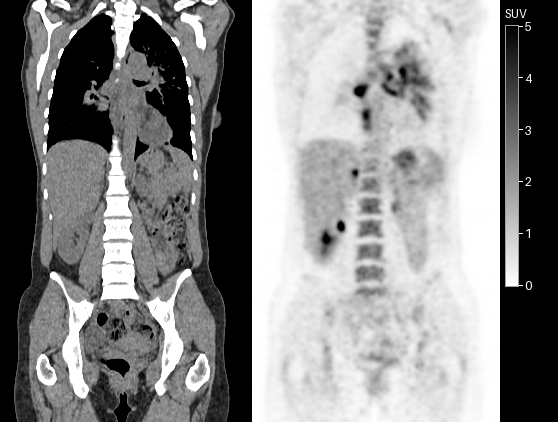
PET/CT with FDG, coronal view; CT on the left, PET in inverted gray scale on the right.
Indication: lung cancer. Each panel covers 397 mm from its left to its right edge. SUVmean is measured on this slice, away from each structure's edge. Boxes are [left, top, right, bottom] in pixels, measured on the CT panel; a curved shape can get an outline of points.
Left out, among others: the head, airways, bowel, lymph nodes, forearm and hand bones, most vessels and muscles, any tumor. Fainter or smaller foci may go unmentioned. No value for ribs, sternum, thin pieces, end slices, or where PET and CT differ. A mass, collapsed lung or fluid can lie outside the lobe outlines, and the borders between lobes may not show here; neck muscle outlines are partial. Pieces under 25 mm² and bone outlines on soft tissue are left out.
The plane lies in the middle of the trunk.
On this slice:
- Right adrenal gland: [101, 178, 102, 188] and [99, 191, 100, 196]
- Left kidney: [137, 176, 149, 194] and [155, 199, 159, 205]
- Right kidney: [57, 214, 90, 263]; SUVmean about 2.1
- Liver: [47, 141, 104, 245]; SUVmean about 1.6
- Left lower lobe: outline 153,105 165,111 169,118 172,117 171,114 189,111 190,153 192,158 187,151 178,145 172,145 170,142 174,136 172,128 166,116 and [135, 141, 146, 157]; SUVmean about 0.6
- Right lower lobe: [47, 69, 112, 149]; SUVmean about 0.5
- Left upper lobe: outline 141,15 145,15 146,17 150,17 159,26 160,29 170,38 171,42 173,43 177,52 179,54 179,57 182,62 182,65 184,69 184,78 185,79 185,83 187,86 187,95 186,97 187,98 187,102 189,105 189,110 180,110 179,112 170,113 169,109 166,108 165,106 164,99 167,105 173,105 174,104 173,99 167,93 161,93 162,88 160,87 159,84 160,86 166,86 168,90 171,90 172,86 174,86 177,90 179,90 181,92 182,88 179,85 176,85 175,75 174,74 172,76 167,76 167,68 169,67 169,64 168,63 165,67 165,64 163,61 158,61 157,63 155,63 154,59 148,65 147,63 148,56 149,59 150,60 151,59 151,56 149,53 153,53 154,56 156,55 155,49 150,44 146,48 143,44 141,44 140,46 142,47 142,52 140,52 139,50 135,50 133,48 132,43 130,42 130,36 132,35 134,23 140,18 and outline 154,90 156,90 160,96 158,97 157,95 155,95 154,97 159,99 159,102 164,110 156,104 152,104 147,100 146,96 147,98 150,98; SUVmean about 0.6
- Right upper lobe: [56, 15, 112, 74]; SUVmean about 0.5
- Pancreas: [155, 182, 167, 192]
- Spleen: [167, 146, 190, 190]; SUVmean about 1.7
- Stomach: [139, 148, 164, 177]; SUVmean about 3.0
- Myocardium: [146, 116, 166, 136]; SUVmean about 1.0
- Left atrium: [123, 99, 131, 108]
- Aorta: [123, 118, 136, 175] and [129, 54, 145, 74]; SUVmean about 1.4
- Pulmonary artery: [139, 69, 148, 78]
- Left gluteus maximus: [194, 413, 199, 419] and [210, 334, 212, 342]
- Right gluteus maximus: [41, 407, 48, 421] and [31, 326, 37, 344]
- Left gluteus medius: [176, 278, 212, 352]; SUVmean about 0.5
- Right gluteus medius: [33, 279, 63, 355]; SUVmean about 0.5
- Left gluteus minimus: [180, 330, 190, 348]
- Left psoas: [130, 204, 157, 284]; SUVmean about 0.5
- Left iliopsoas: [156, 274, 176, 297]; SUVmean about 0.6
- Right iliopsoas: outline 99,206 102,206 100,218 103,229 100,271 95,284 88,289 86,295 75,299 68,292 60,276 70,279 80,287 85,286 80,280 78,268 83,251 87,247 95,214; SUVmean about 0.6
- Left ilium, acetabulum and ischium: outline 185,268 190,270 190,275 179,285 172,304 174,329 181,339 182,350 177,363 163,381 165,391 159,395 154,384 161,378 165,332 152,314 152,311 156,307 157,300 161,302 168,301 175,290 180,274; SUVmean about 1.1
- Right ilium, acetabulum and ischium: outline 51,272 55,272 62,281 72,300 75,302 81,302 82,300 84,302 83,307 87,318 79,326 76,334 78,336 79,355 81,356 81,378 82,382 87,386 84,397 80,397 75,393 69,380 68,364 63,357 63,343 69,335 69,306 62,287 56,280 49,277; SUVmean about 1.1
- Sacrum: [101, 285, 137, 299] and [86, 302, 92, 312] and [148, 302, 153, 310]; SUVmean about 2.2
- Left clavicle: [174, 0, 197, 10]; SUVmean about 0.6
- Right clavicle: [52, 0, 68, 8]; SUVmean about 0.8
- Left femur: [185, 354, 209, 391]; SUVmean about 0.6
- Right femur: [36, 354, 55, 385]; SUVmean about 0.3
- Left scapula: [181, 11, 204, 50] and [202, 0, 216, 5]; SUVmean about 1.2
- Right scapula: outline 38,0 45,2 43,12 48,20 51,23 56,23 57,21 61,21 61,23 54,27 50,34 47,59 37,87 38,62 48,44 48,32 43,19 40,13 32,7 34,2; SUVmean about 0.8
- Vertebrae (parts of 13 levels): [127, 0, 130, 3] and [114, 2, 135, 14] and [113, 15, 132, 29] and [115, 28, 130, 40] and [116, 41, 126, 53] and [118, 54, 123, 57] and [110, 146, 118, 155] and [110, 158, 121, 173] and [107, 176, 126, 192] and [104, 197, 130, 215] and [103, 219, 132, 239] and [103, 242, 132, 263] and [102, 264, 133, 284]; SUVmean about 2.5
- Right ribs: [93, 2, 104, 14] and [106, 11, 114, 16] and [69, 30, 75, 38] and [58, 49, 62, 57] and [52, 71, 54, 80] and [48, 90, 51, 98] and [44, 109, 48, 117] and [44, 124, 47, 134] and [43, 143, 45, 153] and [42, 163, 45, 173] and [44, 189, 46, 198]
- Left ribs: [146, 9, 160, 23] and [172, 38, 178, 46] and [182, 58, 185, 67] and [186, 77, 190, 85] and [188, 96, 192, 104] and [191, 114, 193, 125] and [191, 131, 194, 142] and [191, 150, 195, 158] and [193, 169, 196, 179] and [191, 193, 194, 202]
On PET there is increased uptake at [70, 233, 78, 243] and [85, 221, 91, 230], in or next to the right kidney (highest among them: peak over SUV 5, where the scale ends).
There is a focus of increased uptake in the chest, near the midline (peak over SUV 5, where the scale ends), at [101, 83, 116, 98]. An area of increased uptake lies in the left lung field, in or next to the left upper lobe, covering [129, 60, 176, 106]; peak over SUV 5, where the scale ends. Focal uptake in the chest, near the midline, next to the right lower lobe, at [109, 107, 118, 130]: peak over SUV 5, where the scale ends. There is a focus of increased uptake in the left lung field, in or next to the left lower lobe (peak SUV 3.2 in this picture), at [166, 109, 172, 117]. Focal uptake in the left lung field, in or next to the left upper lobe, at [145, 47, 154, 57]: peak SUV 3.0 in this picture. There is a focus of increased uptake in the chest, near the midline (peak SUV 2.6 in this picture), at [116, 73, 121, 76].